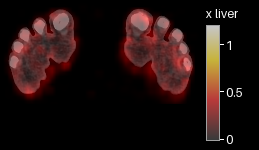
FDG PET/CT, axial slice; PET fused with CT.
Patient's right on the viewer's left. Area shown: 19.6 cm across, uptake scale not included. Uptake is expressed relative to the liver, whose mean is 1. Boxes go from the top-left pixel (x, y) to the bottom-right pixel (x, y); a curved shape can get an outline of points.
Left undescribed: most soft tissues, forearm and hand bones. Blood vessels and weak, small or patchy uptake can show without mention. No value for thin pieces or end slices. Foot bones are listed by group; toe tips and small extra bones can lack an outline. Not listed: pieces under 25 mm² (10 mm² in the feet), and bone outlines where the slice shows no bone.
The slice passes through the ankles or feet.
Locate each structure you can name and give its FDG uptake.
| Structure | Location |
|---|---|
| left toe bones | (132, 12) to (148, 30) and (158, 18) to (167, 28) and (173, 30) to (180, 40) and (184, 59) to (189, 69) and (180, 44) to (185, 53) |
| right toe bones | (53, 13) to (67, 31) and (35, 20) to (43, 33) and (21, 29) to (28, 41) and (15, 42) to (21, 52) and (11, 57) to (16, 67) |